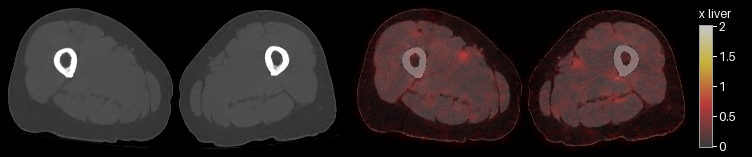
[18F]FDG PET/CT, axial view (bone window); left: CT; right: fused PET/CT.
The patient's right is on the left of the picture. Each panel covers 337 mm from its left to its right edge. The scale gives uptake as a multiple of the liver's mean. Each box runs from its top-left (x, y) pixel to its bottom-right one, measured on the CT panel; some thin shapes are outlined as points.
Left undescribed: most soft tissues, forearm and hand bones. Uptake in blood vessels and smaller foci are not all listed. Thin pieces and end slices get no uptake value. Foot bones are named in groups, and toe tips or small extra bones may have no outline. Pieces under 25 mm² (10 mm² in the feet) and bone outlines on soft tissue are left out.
Thighs.
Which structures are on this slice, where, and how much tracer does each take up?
Left femur (265, 43) to (290, 76): about 0.1 x liver. The right femur is at (53, 46) to (78, 77), about 0.2 x liver.